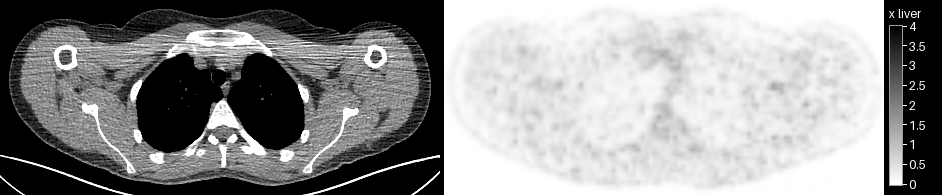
[18F]FDG PET/CT, axial view; left: CT; right: PET, darker meaning more uptake.
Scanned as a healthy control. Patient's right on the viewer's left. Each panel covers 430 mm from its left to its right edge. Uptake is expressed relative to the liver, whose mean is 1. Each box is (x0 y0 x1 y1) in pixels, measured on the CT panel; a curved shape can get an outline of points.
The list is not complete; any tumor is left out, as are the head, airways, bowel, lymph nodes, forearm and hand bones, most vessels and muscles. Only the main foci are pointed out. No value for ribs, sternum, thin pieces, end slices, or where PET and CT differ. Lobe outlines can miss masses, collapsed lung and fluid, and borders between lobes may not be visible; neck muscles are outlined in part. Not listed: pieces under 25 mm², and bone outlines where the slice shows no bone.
The slice passes through the chest.
| Structure | Location | Uptake |
|---|---|---|
| left upper lobe | (228 56 302 147) | mean uptake 0.3 times the liver's |
| right upper lobe | (139 56 222 150) | mean uptake 0.2 times the liver's |
| left deep back muscles | (229 146 252 165) | mean uptake 0.5 times the liver's |
| right deep back muscles | (195 148 220 165) | mean uptake 0.5 times the liver's |
| left humerus | (364 45 386 67) | mean uptake 0.3 times the liver's |
| right humerus | (54 45 76 69) | mean uptake 0.5 times the liver's |
| left scapula | outline 345,108 356,108 357,113 345,121 339,137 317,156 311,171 306,172 305,167 339,133 | - |
| right scapula | outline 83,104 97,106 98,122 103,135 127,159 133,171 127,170 122,156 102,137 94,117 83,110 | - |
| sternum | (193 30 246 47) | - |
| vertebrae (parts of two levels) | (209 102 237 128) and (227 134 237 141) and (209 135 217 142) and (241 145 251 153) and (221 146 224 165) and (196 149 203 154) | mean uptake 0.9 times the liver's |
| right ribs | (167 49 177 56) and (130 80 141 99) and (135 129 140 142) and (185 134 204 155) and (150 154 161 162) | - |
| left ribs | (263 48 271 54) and (298 85 308 101) and (236 124 266 155) and (301 131 308 142) and (279 151 292 161) | - |